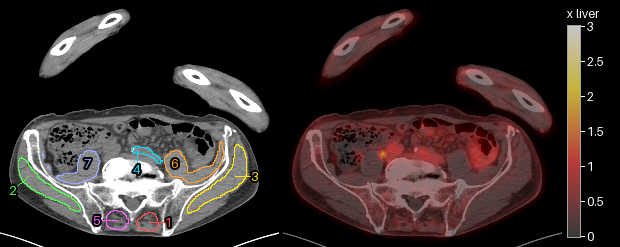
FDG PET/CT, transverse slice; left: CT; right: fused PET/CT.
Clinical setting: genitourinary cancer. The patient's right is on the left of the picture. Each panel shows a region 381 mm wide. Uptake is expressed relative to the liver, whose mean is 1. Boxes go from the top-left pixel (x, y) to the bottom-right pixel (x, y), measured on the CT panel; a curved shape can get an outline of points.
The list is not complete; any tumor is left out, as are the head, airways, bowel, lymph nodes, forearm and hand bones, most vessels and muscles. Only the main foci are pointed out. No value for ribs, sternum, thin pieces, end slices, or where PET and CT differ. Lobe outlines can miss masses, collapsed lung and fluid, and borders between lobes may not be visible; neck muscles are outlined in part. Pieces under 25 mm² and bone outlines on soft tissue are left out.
The slice passes through the pelvis.
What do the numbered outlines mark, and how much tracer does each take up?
1: left deep back muscles, mean uptake 0.4 times the liver's
2: right gluteus medius, mean uptake 0.2 times the liver's
3: left gluteus medius, mean uptake 0.2 times the liver's
4: left iliac artery
5: right deep back muscles, mean uptake 0.4 times the liver's
6: left iliopsoas, mean uptake 0.2 times the liver's
7: right iliopsoas, mean uptake 0.2 times the liver's
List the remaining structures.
Right iliac artery: (102, 144) to (114, 153)
Left iliac vein: (122, 154) to (156, 164)
Right common iliac vein: (102, 153) to (112, 160)
Left gluteus maximus: outline (216, 202) (222, 202) (218, 209) (197, 221) (183, 224) (183, 221) (188, 216); mean uptake 0.2 times the liver's
Right gluteus maximus: outline (44, 200) (67, 207) (80, 216) (82, 222) (77, 222) (53, 210) (45, 204); mean uptake 0.2 times the liver's
Left ilium: outline (225, 125) (233, 131) (227, 139) (226, 167) (207, 186) (191, 196) (173, 231) (164, 235) (161, 215) (165, 204) (168, 205) (172, 201) (179, 181) (185, 185) (200, 184) (209, 179) (221, 165) (225, 148) (223, 136); mean uptake 0.4 times the liver's
Right ilium: outline (31, 128) (38, 131) (41, 163) (54, 179) (68, 185) (87, 183) (88, 192) (102, 212) (100, 227) (96, 232) (92, 231) (84, 216) (83, 207) (74, 196) (55, 186) (31, 164) (28, 145) (23, 137) (24, 132); mean uptake 0.4 times the liver's
Sacrum: (89, 178) to (178, 217); mean uptake 0.3 times the liver's
Vertebra: (108, 160) to (150, 178); mean uptake 0.3 times the liver's